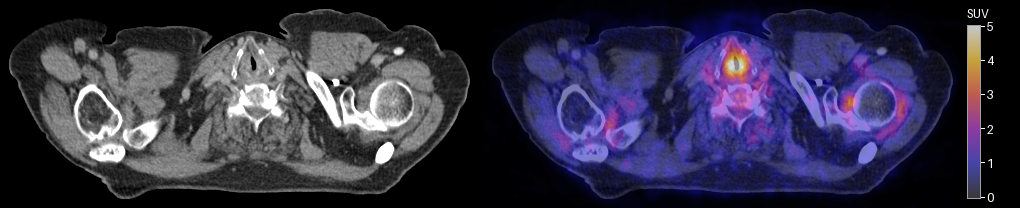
PET/CT with FDG, axial slice; CT on the left, PET fused with CT on the right.
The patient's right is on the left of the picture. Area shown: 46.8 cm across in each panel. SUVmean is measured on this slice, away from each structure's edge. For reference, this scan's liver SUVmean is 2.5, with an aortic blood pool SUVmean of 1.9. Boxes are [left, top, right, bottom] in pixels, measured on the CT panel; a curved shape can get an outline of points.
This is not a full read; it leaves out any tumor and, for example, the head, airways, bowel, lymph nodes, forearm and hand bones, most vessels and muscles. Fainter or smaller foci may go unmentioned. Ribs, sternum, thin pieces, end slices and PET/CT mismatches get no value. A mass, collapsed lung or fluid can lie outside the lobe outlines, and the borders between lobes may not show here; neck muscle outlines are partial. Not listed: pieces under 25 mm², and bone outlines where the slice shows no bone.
The slice passes through the lower neck.
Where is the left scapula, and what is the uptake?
At [341, 93, 388, 131] and [376, 142, 394, 163]; SUVmean 1.2.
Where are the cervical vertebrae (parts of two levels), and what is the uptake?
At [228, 84, 282, 116] and [229, 105, 241, 109] and [272, 107, 282, 113] and [249, 117, 262, 127]; SUVmean 2.0.
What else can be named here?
Left humerus: [369, 80, 413, 129]; SUVmean 0.6
Left deep back muscles (part): [263, 122, 291, 155]; SUVmean 1.2
Left clavicle: outline 307,71 316,74 325,85 343,117 343,127 337,126 331,119 311,86; SUVmean 1.0
Right humerus: [74, 84, 121, 143]; SUVmean 0.8
Right deep back muscles (part): [217, 122, 247, 150]; SUVmean 0.9
Right scapula: outline 122,129 124,129 125,142 121,159 117,148 113,145 91,152 96,145 113,138
Right clavicle: [124, 120, 158, 147]; SUVmean 1.2
There is a focus of increased uptake in the lower neck, near the midline, in front of the spine (peak above SUV 5, the top of the scale), at [242, 54, 263, 74].